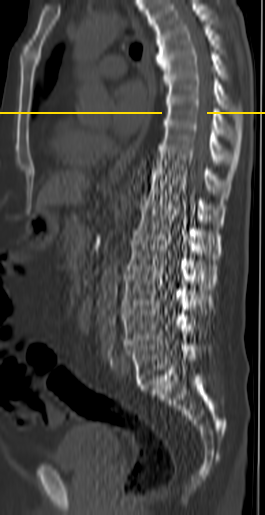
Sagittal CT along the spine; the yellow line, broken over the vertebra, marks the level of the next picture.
The line runs through the body of T9.
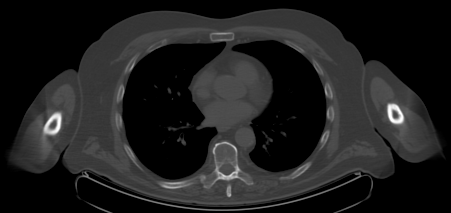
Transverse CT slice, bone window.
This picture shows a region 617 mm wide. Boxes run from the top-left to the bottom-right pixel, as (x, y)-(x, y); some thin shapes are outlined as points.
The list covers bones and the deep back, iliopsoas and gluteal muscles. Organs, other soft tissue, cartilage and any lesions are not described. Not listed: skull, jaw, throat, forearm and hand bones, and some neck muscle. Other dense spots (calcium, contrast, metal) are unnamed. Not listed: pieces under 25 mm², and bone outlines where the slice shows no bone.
Anatomy:
- Part of T8: (227, 185)-(230, 196)
- T9 vertebra: (203, 142)-(252, 188)
- Left 4th rib: (289, 43)-(304, 52)
- Left 5th rib: (314, 62)-(322, 75)
- Left 6th rib: (325, 84)-(331, 99)
- Left 7th rib: (327, 107)-(333, 121)
- Left 8th rib: (320, 131)-(328, 149)
- Left 9th rib: (280, 163)-(309, 179)
- Right 4th rib: (147, 40)-(165, 52)
- Right 5th rib: (125, 57)-(135, 73)
- Right 6th rib: (117, 86)-(123, 102)
- Right 7th rib: (116, 114)-(121, 130)
- Right 8th rib: (125, 146)-(141, 170)
- Right 9th rib: (160, 180)-(192, 188) and (200, 176)-(204, 180)
- Sternum: (210, 32)-(233, 41)
- Left humerus: (386, 102)-(403, 124)
- Right humerus: (43, 111)-(62, 134)
- Left deep back muscles: (233, 181)-(268, 194)
- Right deep back muscles: (192, 183)-(224, 196)